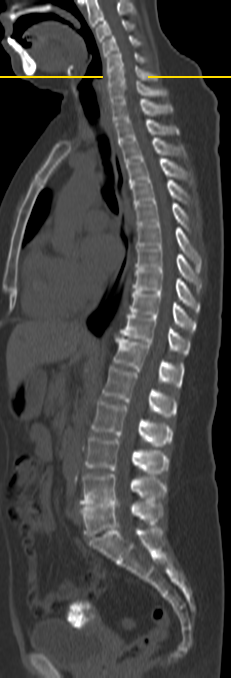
Sagittal CT along the spine; the yellow line, broken over the vertebra, marks the level of the next picture.
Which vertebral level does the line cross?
The slice is at C6.
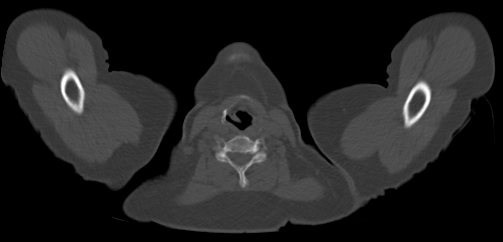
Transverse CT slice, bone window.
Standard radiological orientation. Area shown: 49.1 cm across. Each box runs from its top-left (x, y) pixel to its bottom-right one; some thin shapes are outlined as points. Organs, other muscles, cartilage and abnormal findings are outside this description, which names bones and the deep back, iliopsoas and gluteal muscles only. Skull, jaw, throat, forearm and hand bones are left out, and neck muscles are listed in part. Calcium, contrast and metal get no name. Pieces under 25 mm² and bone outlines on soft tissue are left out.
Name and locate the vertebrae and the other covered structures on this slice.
Labeled structures:
C6: (214, 136) to (266, 186)
Left humerus: (401, 81) to (430, 130)
Right humerus: (60, 69) to (85, 115)
Left paraspinal muscles (part): (249, 165) to (273, 186)
Right paraspinal muscles (part): (209, 165) to (233, 184)